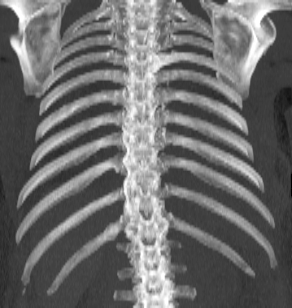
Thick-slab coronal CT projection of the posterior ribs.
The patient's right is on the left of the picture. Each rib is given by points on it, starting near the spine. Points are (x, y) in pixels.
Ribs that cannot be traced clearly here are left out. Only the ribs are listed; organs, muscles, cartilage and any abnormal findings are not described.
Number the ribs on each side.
Right 1st rib: (112, 4)
Left 1st rib: (171, 6)
Right 2nd rib: (113, 15) (71, 29)
Left 2nd rib: (171, 17) (193, 16)
Right 3rd rib: (113, 26) (92, 27) (71, 38)
Left 3rd rib: (171, 27) (192, 27)
Right 4th rib: (113, 41) (92, 42) (71, 49)
Left 4th rib: (171, 40) (192, 40) (212, 48)
Right 5th rib: (112, 57) (91, 58) (70, 65)
Left 5th rib: (171, 58) (191, 57) (212, 64)
Right 6th rib: (112, 74) (91, 77) (70, 85)
Left 6th rib: (170, 74) (191, 75) (212, 83)
Right 7th rib: (111, 97) (91, 99) (70, 110)
Left 7th rib: (170, 96) (191, 98) (211, 106)
Right 8th rib: (112, 118) (91, 123) (71, 134)
Left 8th rib: (170, 116) (191, 123) (212, 131)
Right 9th rib: (112, 139) (92, 147) (71, 158)
Left 9th rib: (171, 138) (192, 144) (213, 154)
Right 10th rib: (113, 163) (93, 173) (72, 186)
Left 10th rib: (171, 161) (192, 167) (214, 178)
Right 11th rib: (114, 195) (94, 206) (75, 220)
Left 11th rib: (172, 190) (193, 197) (215, 207)
Right 12th rib: (117, 226) (98, 241) (79, 255)
Left 12th rib: (175, 222) (198, 235) (219, 246)